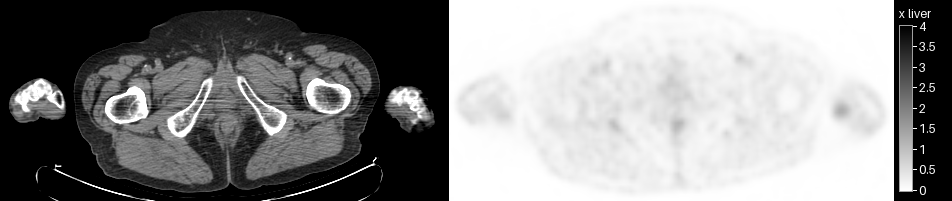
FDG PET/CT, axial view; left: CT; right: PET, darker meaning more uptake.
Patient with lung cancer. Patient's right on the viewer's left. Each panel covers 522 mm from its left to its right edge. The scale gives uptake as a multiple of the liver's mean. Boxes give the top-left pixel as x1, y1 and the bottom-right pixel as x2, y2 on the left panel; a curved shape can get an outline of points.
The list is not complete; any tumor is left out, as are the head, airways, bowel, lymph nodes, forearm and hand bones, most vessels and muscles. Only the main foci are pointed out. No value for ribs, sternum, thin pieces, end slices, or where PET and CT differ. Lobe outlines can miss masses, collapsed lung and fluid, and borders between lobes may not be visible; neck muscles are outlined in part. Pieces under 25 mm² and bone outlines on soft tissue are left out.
Pelvis.
Outlined structures:
- Left gluteus maximus: x1=248 y1=122 x2=342 y2=178; mean uptake 0.3 times the liver's
- Right gluteus maximus: x1=113 y1=132 x2=209 y2=181; mean uptake 0.3 times the liver's
- Left iliopsoas: x1=302 y1=68 x2=318 y2=82
- Right iliopsoas: x1=132 y1=77 x2=146 y2=89
- Left inferior pubic (ischiopubic) ramus and ischium: outline 237,76 241,76 265,104 285,114 285,122 277,132 269,134 266,131 239,89; mean uptake 0.2 times the liver's
- Right inferior pubic (ischiopubic) ramus and ischium: outline 209,78 212,81 210,91 191,128 182,137 174,135 168,127 168,119 189,106 202,83; mean uptake 0.3 times the liver's
- Left femur: x1=306 y1=78 x2=350 y2=113; mean uptake 0.2 times the liver's
- Right femur: x1=105 y1=86 x2=147 y2=123; mean uptake 0.3 times the liver's